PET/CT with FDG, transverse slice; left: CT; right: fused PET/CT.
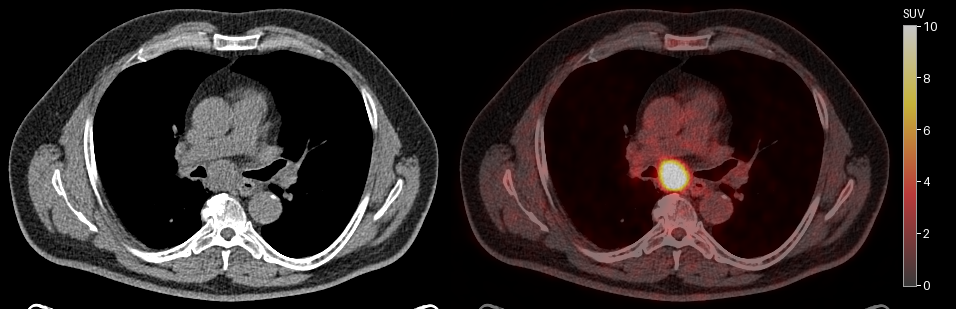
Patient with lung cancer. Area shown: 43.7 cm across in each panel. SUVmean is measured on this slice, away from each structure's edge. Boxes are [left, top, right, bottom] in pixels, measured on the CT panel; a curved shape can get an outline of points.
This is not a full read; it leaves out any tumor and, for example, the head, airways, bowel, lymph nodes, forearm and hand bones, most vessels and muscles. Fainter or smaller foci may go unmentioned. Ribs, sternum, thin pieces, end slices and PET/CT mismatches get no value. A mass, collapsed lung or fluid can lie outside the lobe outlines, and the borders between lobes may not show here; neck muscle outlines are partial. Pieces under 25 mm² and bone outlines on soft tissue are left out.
Chest.
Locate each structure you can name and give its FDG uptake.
The left lower lobe is at [262, 153, 370, 256], SUVmean 0.5. Right lower lobe [110, 177, 209, 249]: SUVmean 0.6. Right middle lobe, [94, 85, 162, 178], SUVmean 0.4. Left upper lobe [233, 51, 370, 175]: SUVmean 0.4. Right upper lobe, outline 171,51 193,51 227,61 199,80 187,102 182,129 173,147 175,178 137,184 110,196 102,176 119,179 144,176 153,169 163,149 162,134 139,94 129,87 111,83 128,68, SUVmean 0.4. Aorta, [193, 97, 230, 135] and [248, 190, 281, 224], SUVmean 1.6. Pulmonary artery outline 245,94 255,94 264,102 264,112 256,127 255,152 200,159 182,169 180,157 183,154 231,129 233,105 and [285, 170, 296, 184]: SUVmean 1.6. Left deep back muscles [230, 250, 272, 278]: SUVmean 1.0. The right deep back muscles are at [176, 248, 219, 275], SUVmean 1.0. Left scapula at [374, 180, 401, 219]. The right scapula is at outline 56,170 59,173 68,202 95,227 95,230 78,217 65,198 55,189 52,178. Sternum: [212, 33, 258, 49]. Vertebrae (parts of two levels) [193, 193, 261, 258] and [222, 250, 229, 266]: SUVmean 1.4. Right ribs at [126, 49, 145, 62] and outline 88,122 92,133 95,186 101,204 86,167 85,130 and outline 207,221 209,231 192,245 189,255 151,261 133,250 148,254 172,250 199,232. The left ribs are at [362, 90, 376, 129] and outline 365,199 363,213 346,243 329,260 310,269 294,269 268,261 246,232 249,222 256,234 277,253 290,259 309,259 323,253 344,233.
There is a focus of increased uptake in the chest, near the midline, next to the pulmonary artery and the spine (peak above SUV 10, the top of the scale), at [203, 158, 241, 193].